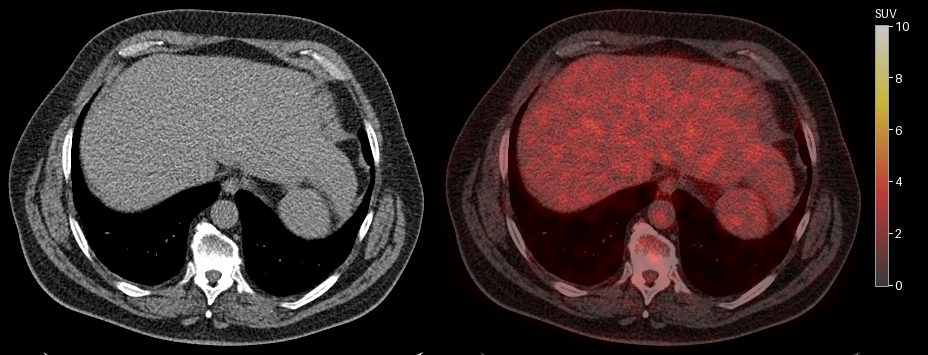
FDG PET/CT, axial slice; left: CT; right: fused PET/CT.
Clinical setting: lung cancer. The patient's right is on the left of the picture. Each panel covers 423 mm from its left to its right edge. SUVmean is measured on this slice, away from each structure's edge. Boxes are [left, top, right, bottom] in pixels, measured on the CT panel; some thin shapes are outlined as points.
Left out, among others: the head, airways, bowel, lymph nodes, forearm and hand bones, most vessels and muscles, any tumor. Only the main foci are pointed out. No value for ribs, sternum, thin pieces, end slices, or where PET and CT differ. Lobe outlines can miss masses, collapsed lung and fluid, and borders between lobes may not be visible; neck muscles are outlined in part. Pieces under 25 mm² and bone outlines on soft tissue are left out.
Lower chest and upper abdomen.
| Structure | Location | Uptake |
|---|---|---|
| liver | [80, 53, 316, 209] | SUVmean 2.5 |
| left lower lobe | outline 368,158 373,164 373,185 364,219 357,227 345,259 305,290 291,294 272,294 263,290 246,270 243,224 235,200 238,190 247,190 267,204 292,234 305,240 317,240 336,232 362,203 371,183 | SUVmean 0.6, well below the liver |
| right lower lobe | outline 88,104 77,135 77,160 88,191 104,206 121,214 137,214 183,190 215,181 219,184 213,202 200,209 188,224 184,262 173,276 162,282 140,283 120,276 98,259 89,243 75,205 71,159 78,118 | SUVmean 0.7, well below the liver |
| left upper lobe | [358, 129, 371, 159] | - |
| spleen | [280, 189, 330, 236] | SUVmean 2.3, similar to the liver |
| stomach | [281, 174, 304, 193] | - |
| aorta | [211, 200, 239, 228] | SUVmean 2.1, below the liver |
| inferior vena cava | [180, 164, 213, 185] | SUVmean 2.4, similar to the liver |
| left deep back muscles | [215, 292, 268, 322] | SUVmean 0.6 |
| right deep back muscles | [148, 289, 204, 316] | SUVmean 0.8 |
| vertebrae (parts of two levels) | [192, 224, 240, 283] and [195, 281, 230, 303] | SUVmean 1.9 |
| right ribs | [63, 132, 71, 179] and [71, 220, 90, 259] and [182, 263, 194, 282] and [118, 283, 150, 296] | - |
| left ribs | [368, 126, 379, 163] and [360, 214, 371, 240] and [232, 267, 252, 292] and outline 332,277 336,277 334,282 319,296 296,308 281,305 300,300 | - |